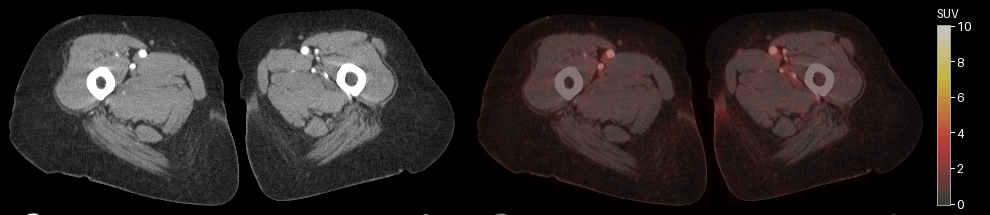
PET/CT with FDG, axial view; left: CT; right: fused PET/CT.
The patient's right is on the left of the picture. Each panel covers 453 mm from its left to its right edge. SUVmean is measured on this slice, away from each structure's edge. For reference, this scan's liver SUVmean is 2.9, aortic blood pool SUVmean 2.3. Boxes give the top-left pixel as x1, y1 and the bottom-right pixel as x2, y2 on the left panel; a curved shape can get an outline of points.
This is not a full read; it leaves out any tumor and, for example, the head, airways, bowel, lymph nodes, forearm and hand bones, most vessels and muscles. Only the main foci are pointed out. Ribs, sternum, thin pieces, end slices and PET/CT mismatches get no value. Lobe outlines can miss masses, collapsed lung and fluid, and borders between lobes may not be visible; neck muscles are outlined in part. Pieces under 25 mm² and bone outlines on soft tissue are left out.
Level of the upper thighs, below the pelvic bones.
[{"structure": "left gluteus maximus", "location": "x1=323 y1=109 x2=371 y2=155", "uptake": "SUVmean 0.5"}, {"structure": "right gluteus maximus", "location": "x1=92 y1=122 x2=162 y2=164", "uptake": "SUVmean 0.5"}, {"structure": "left femur", "location": "x1=336 y1=63 x2=365 y2=95", "uptake": "SUVmean 0.6"}, {"structure": "right femur", "location": "x1=86 y1=66 x2=114 y2=99", "uptake": "SUVmean 0.5"}]